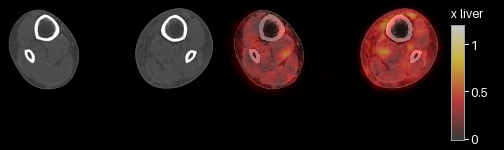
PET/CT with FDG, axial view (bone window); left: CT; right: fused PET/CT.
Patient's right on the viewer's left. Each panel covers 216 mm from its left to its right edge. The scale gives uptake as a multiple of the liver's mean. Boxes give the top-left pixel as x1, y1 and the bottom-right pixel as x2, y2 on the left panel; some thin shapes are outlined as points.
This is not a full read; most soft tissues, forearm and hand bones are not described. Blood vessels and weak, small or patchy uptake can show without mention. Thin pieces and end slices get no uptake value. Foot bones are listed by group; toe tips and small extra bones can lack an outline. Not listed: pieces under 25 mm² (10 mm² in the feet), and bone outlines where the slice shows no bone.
Lower legs.
| Structure | Location | Uptake |
|---|---|---|
| left fibula | x1=185 y1=50 x2=196 y2=62 | - |
| right fibula | x1=24 y1=48 x2=35 y2=62 | - |
| left tibia | x1=160 y1=14 x2=188 y2=41 | mean uptake 0.1 times the liver's |
| right tibia | x1=34 y1=13 x2=59 y2=41 | mean uptake 0.1 times the liver's |